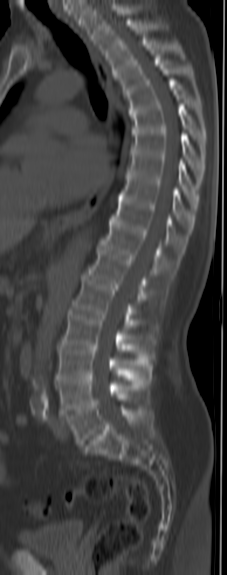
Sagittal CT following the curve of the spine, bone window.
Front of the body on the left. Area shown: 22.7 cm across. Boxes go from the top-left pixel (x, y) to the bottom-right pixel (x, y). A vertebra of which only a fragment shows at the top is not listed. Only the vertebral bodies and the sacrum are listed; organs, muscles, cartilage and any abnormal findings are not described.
C7 at (71, 0) to (89, 19) (only partly shown). T1: (84, 15) to (104, 35). T2 at (97, 30) to (118, 51). T3 at (110, 48) to (132, 70). The T4 vertebra is at (121, 65) to (145, 89). The T5 vertebra is at (126, 88) to (156, 109). T6: (132, 110) to (164, 129). T7 at (136, 130) to (165, 149). The T8 vertebra is at (131, 155) to (163, 179). T9: (125, 180) to (158, 204). The T10 vertebra is at (112, 200) to (152, 229). T11 at (106, 225) to (143, 255). T12: (91, 255) to (130, 285). L1: (76, 283) to (112, 314). L2: (63, 315) to (101, 345). L3 at (57, 350) to (94, 379). The L4 vertebra is at (57, 378) to (93, 409). L5 at (70, 408) to (99, 441). Sacrum and coccyx: (85, 425) to (171, 564).